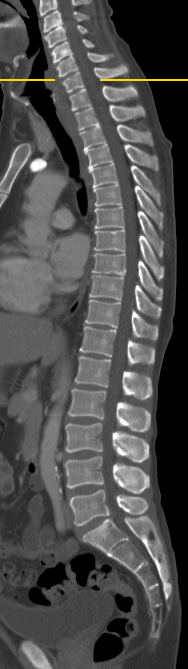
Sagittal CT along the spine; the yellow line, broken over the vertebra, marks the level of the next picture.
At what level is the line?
The line runs through the body of C7.
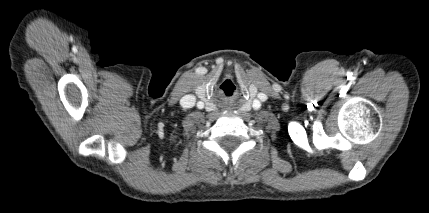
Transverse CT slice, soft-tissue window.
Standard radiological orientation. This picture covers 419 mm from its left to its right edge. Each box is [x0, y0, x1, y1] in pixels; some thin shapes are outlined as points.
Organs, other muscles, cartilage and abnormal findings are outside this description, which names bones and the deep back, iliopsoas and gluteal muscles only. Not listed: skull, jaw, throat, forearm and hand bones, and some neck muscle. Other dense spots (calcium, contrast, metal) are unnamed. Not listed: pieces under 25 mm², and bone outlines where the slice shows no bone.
On this slice:
C7: [197, 118, 261, 135] and [232, 142, 255, 161] and [203, 142, 227, 161]
Left clavicle: [290, 123, 314, 153]
Right clavicle: [108, 144, 124, 161]
Left humerus: [338, 97, 382, 145]
Right humerus: [58, 73, 87, 119]
Left scapula: [312, 120, 355, 151] and [349, 162, 365, 180]
Right scapula: [80, 136, 105, 155]
Left paraspinal muscles (part): [237, 153, 264, 180]
Right paraspinal muscles (part): [191, 153, 221, 178]